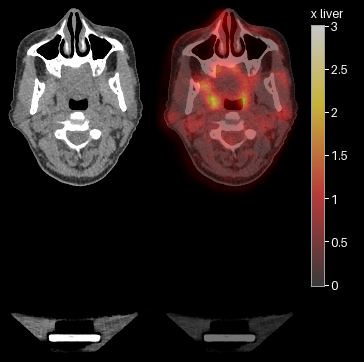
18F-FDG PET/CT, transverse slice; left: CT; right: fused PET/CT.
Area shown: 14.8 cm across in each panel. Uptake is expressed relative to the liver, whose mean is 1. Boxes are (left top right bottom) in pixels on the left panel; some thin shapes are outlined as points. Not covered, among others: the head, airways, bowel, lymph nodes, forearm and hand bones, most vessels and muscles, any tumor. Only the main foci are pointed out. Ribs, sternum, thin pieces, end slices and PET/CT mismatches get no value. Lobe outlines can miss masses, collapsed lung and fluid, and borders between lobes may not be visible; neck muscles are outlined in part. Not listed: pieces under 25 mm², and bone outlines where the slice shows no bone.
Level of the upper cervical spine.
On this slice:
- Cervical vertebrae (parts of two levels): (72 112 83 118) and outline 64,121 69,121 75,126 81,126 88,121 86,129 65,130 65,137 73,146 80,146 86,142 85,146 82,146 78,151 70,148 65,141 55,135 56,130 64,128 62,123 and (90 129 100 138)
There is a focus of increased uptake at the level of the upper neck, right of the midline, in front of the spine (peak uptake 2.4 times the liver's mean), at (51 91 64 108). Focal uptake at the level of the upper neck, left of the midline, in front of the spine, at (83 92 92 107): peak uptake 1.9 times the liver's mean. Focal uptake at the level of the upper neck, right of the midline, in front of the spine, at (44 83 53 89): peak uptake 1.6 times the liver's mean.